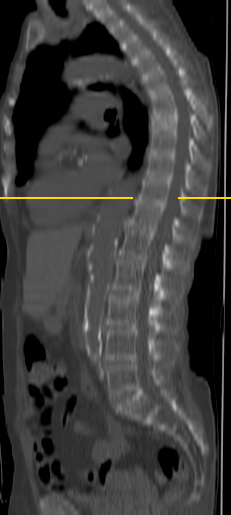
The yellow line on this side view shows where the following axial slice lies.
Level: T11.
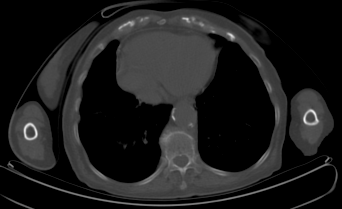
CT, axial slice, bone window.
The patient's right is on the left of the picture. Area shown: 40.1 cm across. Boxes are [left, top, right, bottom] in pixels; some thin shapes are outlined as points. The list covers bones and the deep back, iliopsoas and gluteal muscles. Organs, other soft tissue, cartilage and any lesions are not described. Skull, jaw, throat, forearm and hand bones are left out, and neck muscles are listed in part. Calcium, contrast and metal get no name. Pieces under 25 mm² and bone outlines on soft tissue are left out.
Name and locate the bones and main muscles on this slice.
Anatomy:
- Part of T10: [181, 183, 185, 188]
- T11 vertebra: [163, 131, 200, 177]
- Left 7th rib: [250, 55, 260, 66]
- Left 8th rib: [265, 80, 271, 92]
- Left 9th rib: [275, 106, 279, 123]
- Left 10th rib: [255, 150, 269, 167]
- Left 11th rib: [207, 165, 227, 175]
- Right 6th rib: [92, 45, 102, 56]
- Right 7th rib: [79, 72, 85, 84]
- Right 8th rib: [75, 99, 79, 111]
- Right 9th rib: [74, 124, 79, 143]
- Right 10th rib: [91, 167, 106, 180]
- Right 11th rib: [137, 159, 165, 184]
- Left humerus: [303, 109, 318, 125]
- Right humerus: [23, 122, 37, 140]
- Left deep back muscles: [187, 172, 222, 186]
- Right deep back muscles: [148, 174, 179, 189]